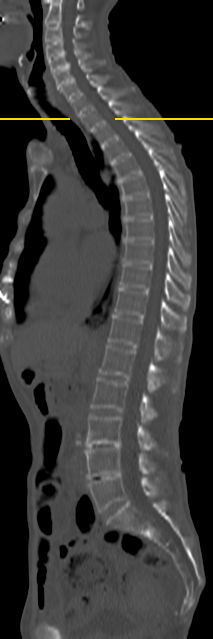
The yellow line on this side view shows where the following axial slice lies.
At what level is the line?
Level: T2.
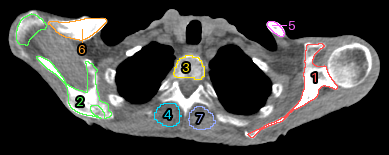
Axial CT, soft-tissue window.
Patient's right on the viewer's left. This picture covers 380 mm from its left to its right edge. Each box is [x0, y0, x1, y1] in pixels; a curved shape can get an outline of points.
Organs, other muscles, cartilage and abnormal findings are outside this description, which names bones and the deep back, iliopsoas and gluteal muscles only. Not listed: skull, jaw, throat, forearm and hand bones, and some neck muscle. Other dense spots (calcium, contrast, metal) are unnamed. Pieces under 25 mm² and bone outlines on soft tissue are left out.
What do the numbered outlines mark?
1: left scapula
2: right scapula
3: T2 vertebra
4: right deep back muscles
5: left clavicle
6: right clavicle
7: left deep back muscles
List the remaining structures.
Part of T3: [159, 83, 213, 111]
Left 1st rib: [253, 58, 267, 71]
Left 2nd rib: [273, 84, 281, 96]
Left 3rd rib: [260, 106, 272, 116] and [207, 84, 214, 95]
Left 4th rib: [226, 117, 244, 125]
Right 1st rib: [126, 47, 141, 56]
Right 2nd rib: [106, 70, 115, 82]
Right 3rd rib: [111, 95, 124, 105]
Left humerus: [327, 43, 371, 87]